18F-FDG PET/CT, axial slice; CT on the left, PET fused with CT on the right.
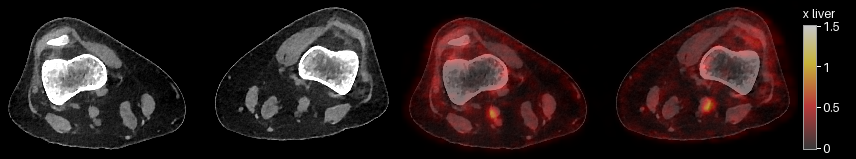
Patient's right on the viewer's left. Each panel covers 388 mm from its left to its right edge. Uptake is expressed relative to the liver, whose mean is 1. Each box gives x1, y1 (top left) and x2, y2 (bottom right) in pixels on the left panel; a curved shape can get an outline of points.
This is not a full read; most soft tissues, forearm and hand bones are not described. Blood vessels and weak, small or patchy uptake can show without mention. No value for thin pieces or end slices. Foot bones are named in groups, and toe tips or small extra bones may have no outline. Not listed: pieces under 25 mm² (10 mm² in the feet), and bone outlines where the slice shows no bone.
The slice passes through the thighs.
Left femur x1=297 y1=44 x2=359 y2=94: mean uptake 0.1 times the liver's. The right femur is at x1=41 y1=52 x2=107 y2=105, mean uptake 0.1 times the liver's. Right patella: x1=44 y1=29 x2=69 y2=45.